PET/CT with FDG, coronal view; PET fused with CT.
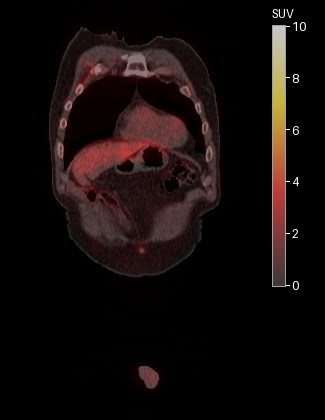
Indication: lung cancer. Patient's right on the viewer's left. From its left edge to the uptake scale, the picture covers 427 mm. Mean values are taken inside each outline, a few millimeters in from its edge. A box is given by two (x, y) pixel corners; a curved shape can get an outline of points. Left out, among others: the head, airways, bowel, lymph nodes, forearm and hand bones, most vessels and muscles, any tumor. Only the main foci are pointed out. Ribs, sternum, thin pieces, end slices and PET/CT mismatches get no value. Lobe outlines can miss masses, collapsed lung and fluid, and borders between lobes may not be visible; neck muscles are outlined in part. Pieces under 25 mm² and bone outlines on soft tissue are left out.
The plane lies in the front part of the trunk.
Liver (71, 142)-(145, 185): SUVmean about 2.2. The right lower lobe is at (64, 156)-(72, 166). Right middle lobe (64, 101)-(128, 156): SUVmean about 0.2. Left upper lobe outline (139, 81) (157, 81) (161, 84) (171, 84) (176, 88) (178, 94) (189, 99) (201, 124) (203, 153) (196, 149) (196, 139) (180, 117) (170, 111) (157, 108) (143, 98) (137, 89) (137, 82): SUVmean about 0.2. Right upper lobe, (75, 77)-(133, 102), SUVmean about 0.3. Stomach, (114, 144)-(168, 173), SUVmean about 0.6. Myocardium: (160, 116)-(187, 145). Left ventricle: (169, 124)-(182, 140). Right ventricle, (122, 105)-(170, 145), SUVmean about 1.4. Sternum: (125, 52)-(147, 76). Right ribs: (75, 84)-(82, 93) and (64, 101)-(70, 110) and (59, 118)-(66, 128) and (57, 142)-(62, 156). Left ribs at (183, 86)-(189, 95) and (195, 103)-(199, 111) and (202, 122)-(207, 134) and (206, 146)-(211, 160).